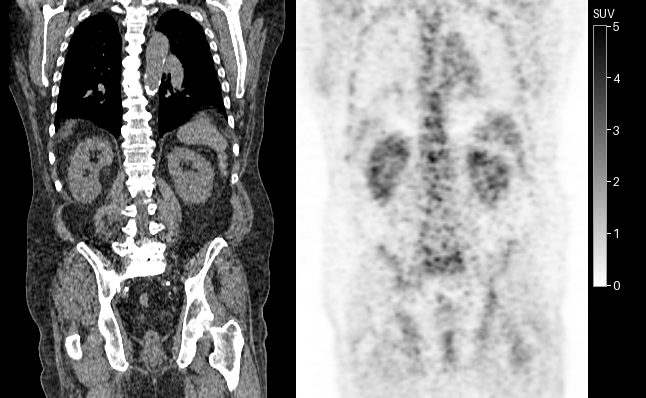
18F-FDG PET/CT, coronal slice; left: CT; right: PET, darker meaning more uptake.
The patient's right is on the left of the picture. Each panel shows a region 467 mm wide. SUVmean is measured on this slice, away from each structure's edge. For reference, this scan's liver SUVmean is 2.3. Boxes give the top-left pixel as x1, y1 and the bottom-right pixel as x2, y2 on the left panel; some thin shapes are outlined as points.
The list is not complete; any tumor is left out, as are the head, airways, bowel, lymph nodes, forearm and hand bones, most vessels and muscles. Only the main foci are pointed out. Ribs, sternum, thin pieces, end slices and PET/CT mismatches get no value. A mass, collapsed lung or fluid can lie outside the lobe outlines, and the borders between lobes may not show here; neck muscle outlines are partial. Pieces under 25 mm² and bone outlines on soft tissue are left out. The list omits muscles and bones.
The plane lies in the back part of the trunk.
Outlined structures:
- Left kidney: x1=167 y1=146 x2=213 y2=204; SUVmean 2.5, similar to the liver
- Right kidney: x1=68 y1=137 x2=113 y2=202; SUVmean 2.7, above the liver
- Liver: x1=61 y1=122 x2=72 y2=138
- Left lower lobe: x1=159 y1=71 x2=226 y2=136; SUVmean 0.6, well below the liver
- Right lower lobe: x1=54 y1=58 x2=121 y2=136; SUVmean 0.5, well below the liver
- Left upper lobe: x1=155 y1=9 x2=213 y2=72; SUVmean 0.5, well below the liver
- Right upper lobe: x1=65 y1=13 x2=120 y2=59; SUVmean 0.6, well below the liver
- Spleen: x1=177 y1=113 x2=226 y2=149; SUVmean 1.9, below the liver
- Aorta: x1=144 y1=32 x2=167 y2=97; SUVmean 2.0, similar to the liver
- Pulmonary artery: x1=166 y1=56 x2=181 y2=82; SUVmean 1.8, below the liver
On PET there is increased uptake at x1=178 y1=152 x2=183 y2=157, in or next to the left kidney (peak SUV 4.3 in this picture).